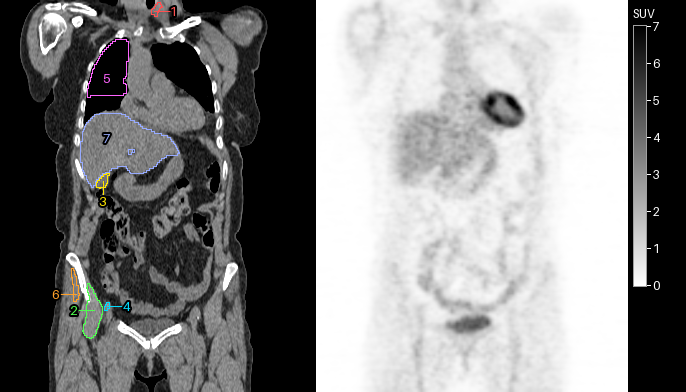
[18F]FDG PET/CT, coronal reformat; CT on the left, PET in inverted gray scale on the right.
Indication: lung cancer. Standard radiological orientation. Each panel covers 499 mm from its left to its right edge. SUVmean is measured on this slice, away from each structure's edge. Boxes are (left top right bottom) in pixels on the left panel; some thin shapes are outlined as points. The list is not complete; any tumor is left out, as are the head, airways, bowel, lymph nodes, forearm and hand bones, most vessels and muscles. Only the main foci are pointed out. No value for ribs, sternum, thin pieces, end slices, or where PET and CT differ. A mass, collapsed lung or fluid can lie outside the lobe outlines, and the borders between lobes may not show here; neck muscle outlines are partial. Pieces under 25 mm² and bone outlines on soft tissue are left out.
The plane lies in the front part of the trunk.
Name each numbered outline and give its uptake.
1: left thyroid lobe
2: right iliopsoas, SUVmean 0.9
3: gallbladder, SUVmean 1.4, below the liver
4: right external iliac or femoral artery
5: right upper lobe, SUVmean 0.4, well below the liver
6: right gluteus minimus
7: liver, SUVmean 2.3
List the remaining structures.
Urinary bladder: (130 319 173 335); peak SUV 4.9 in this picture
Right middle lobe: (84 96 123 121); SUVmean 0.6, well below the liver
Left upper lobe: (151 43 213 112); SUVmean 0.5, well below the liver
Stomach: outline 178,154 182,159 181,172 154,200 135,200 131,202 126,198 122,198 115,187 115,180 119,176 126,178 130,184 140,184 141,186 151,184 157,181 169,159; SUVmean 1.6, below the liver
Right thyroid lobe: (140 0 150 16)
Myocardium: (163 96 204 130); SUVmean 4.8, well above the liver
Right atrium: (120 92 142 117); SUVmean 1.8, below the liver
Left ventricle: (174 101 199 127); SUVmean 4.0, above the liver
Right ventricle: (139 88 182 134); SUVmean 2.0, similar to the liver
Aorta: (127 49 153 104); SUVmean 1.6, below the liver
Left external iliac or femoral artery: (193 306 199 320)
Left external iliac or femoral vein: (188 309 196 335)
Right external iliac or femoral vein: (106 309 111 323)
Portal and splenic vein: (129 150 131 153)
Pulmonary artery: (151 73 171 89); SUVmean 1.4, below the liver
Right gluteus medius: (65 281 69 295)
Left gluteus minimus: (230 279 232 284)
Left iliopsoas: (204 279 222 335); SUVmean 0.8
Left pubic bone: outline 174,324 178,324 178,331 162,338 153,348 151,338 154,338 161,330; SUVmean 1.4
Left ilium: (223 263 236 290); SUVmean 1.0
Right ilium: outline 70,251 76,255 81,266 88,299 86,299 80,288 79,278 74,266 66,260 66,255; SUVmean 0.9
Right pubic bone: outline 120,321 133,328 143,338 148,339 148,348 144,348 138,340 131,337 128,333 121,331 118,327; SUVmean 1.3
Left clavicle: (160 17 199 38); SUVmean 0.9
Right clavicle: (62 4 95 14) and (135 28 141 35); SUVmean 0.5
Right humerus: (39 11 65 53); SUVmean 0.6
Right scapula: (46 4 61 12) and (72 13 81 27); SUVmean 0.9
Right ribs: (115 32 123 38) and (99 45 105 53) and (88 62 93 70) and (83 81 87 93) and (82 101 84 112) and (79 118 82 128) and (75 135 79 145) and (76 159 83 179)
Left ribs: (180 36 182 42) and (194 47 199 53) and (205 66 209 74) and (211 83 215 93) and (214 101 217 112) and (216 118 220 130) and (216 137 221 149) and (222 161 226 177)
Increased uptake in or close to the urinary bladder lies at (139 317 171 329); peak SUV 4.9 in this picture.